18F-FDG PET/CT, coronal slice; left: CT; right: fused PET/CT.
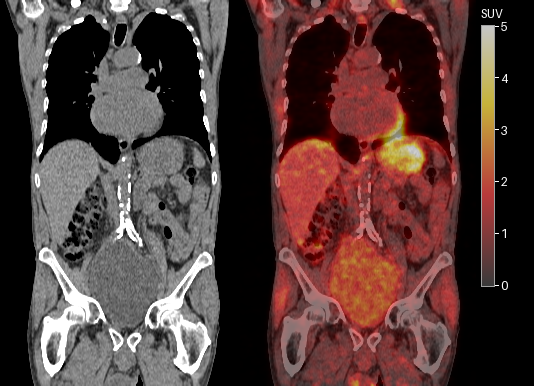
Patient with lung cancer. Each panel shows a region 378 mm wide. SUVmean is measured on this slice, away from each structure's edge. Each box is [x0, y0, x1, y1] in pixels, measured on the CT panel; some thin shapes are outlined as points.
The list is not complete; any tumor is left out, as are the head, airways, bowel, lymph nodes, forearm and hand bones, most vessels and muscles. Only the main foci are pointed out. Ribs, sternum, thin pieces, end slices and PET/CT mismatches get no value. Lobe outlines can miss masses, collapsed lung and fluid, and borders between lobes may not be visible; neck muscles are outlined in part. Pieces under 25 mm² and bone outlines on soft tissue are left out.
The plane lies in the middle of the trunk.
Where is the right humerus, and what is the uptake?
At [21, 0, 43, 18]; mean SUV 0.9.
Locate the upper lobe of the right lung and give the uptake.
At [46, 17, 108, 91]; mean SUV 0.3, well below the liver.
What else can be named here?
Left humerus: [201, 0, 205, 1]
Left iliac artery: [124, 219, 140, 244]
Right femur: [41, 305, 84, 376]; mean SUV 0.4
Left atrium: [93, 90, 151, 132]; mean SUV 1.1, below the liver
Bladder: [102, 300, 144, 325]; SUV up to 2.8 here
Left iliac bone and acetabulum: outline 204,251 210,255 211,261 205,267 201,267 191,279 184,290 180,306 166,308 156,327 149,327 148,325 145,327 145,317 150,305 157,300 167,298 192,269 195,260; mean SUV 0.6
Right clavicle: [71, 0, 79, 6]
Left external iliac artery: [159, 283, 160, 288]
Left iliopsoas muscle: outline 149,232 156,238 161,249 165,269 169,272 171,270 174,272 179,270 187,262 194,259 191,269 168,295 161,295 160,293 161,270 159,260 156,258 148,239; mean SUV 0.8
Right gluteus medius: [32, 277, 44, 314]; mean SUV 1.6
Stomach with its contents: [136, 137, 183, 173]; mean SUV 3.5; in or next to it: peak above the display maximum of SUV 5
Pulmonary artery: [103, 67, 144, 89]; mean SUV 1.1, below the liver
Left pubis: [126, 332, 139, 351]; mean SUV 0.9
Left femur: [160, 309, 209, 374]; mean SUV 0.4
Right common iliac artery: [110, 221, 123, 239]
Left gluteus minimus: [188, 272, 203, 314]; mean SUV 0.9
Lower lobe of the left lung: [154, 109, 210, 158] and [132, 139, 148, 147]; mean SUV 0.4, well below the liver
Left external iliac vein: [157, 290, 160, 297]
Left gluteus medius: [201, 275, 215, 312]; mean SUV 1.5
Heart muscle: [138, 105, 162, 134]; mean SUV 2.4, above the liver
Lower lobe of the right lung: [40, 112, 118, 162]; mean SUV 0.5, well below the liver
Spleen: [193, 148, 203, 166]
Middle lobe of the right lung: [46, 86, 92, 115]; mean SUV 0.4, well below the liver
Right ribs: [74, 19, 82, 23] and [58, 26, 69, 33] and [51, 37, 56, 42] and [46, 49, 50, 55] and [43, 64, 48, 70] and [42, 81, 45, 87] and [44, 97, 48, 111] and [41, 120, 45, 134] and [37, 142, 42, 155] and [35, 174, 38, 186]
Liver: [39, 141, 98, 243]; mean SUV 1.8
Vertebra: [108, 0, 129, 10]; mean SUV 0.9
Upper lobe of the left lung: [133, 13, 201, 115]; mean SUV 0.3, well below the liver
Left ribs: [156, 9, 165, 14] and [171, 15, 183, 20] and [187, 26, 192, 31] and [193, 37, 198, 44] and [197, 52, 201, 61] and [199, 69, 203, 78] and [199, 90, 205, 102] and [204, 116, 208, 130] and [210, 142, 214, 155] and [212, 172, 215, 185]
Aorta: [117, 157, 129, 214] and [113, 51, 137, 66]; mean SUV 1.2, below the liver
Left ventricle: [140, 107, 153, 128]; mean SUV 1.2, below the liver
Right pelvic bone around the acetabulum: outline 43,247 50,249 62,273 76,291 84,296 89,296 97,302 107,323 104,321 96,321 95,323 87,321 86,315 83,314 81,309 65,299 63,289 51,266 39,259 39,253; mean SUV 0.7
Right gluteus minimus: [44, 266, 57, 310]; mean SUV 0.9
Right iliopsoas muscle: [58, 259, 87, 293]; mean SUV 0.9
Right pubis: [108, 326, 123, 349]; mean SUV 1.1
Pancreas: [140, 167, 153, 177]; mean SUV 1.6, similar to the liver
IVC: [99, 172, 117, 214]; mean SUV 1.2, below the liver
A focus of increased uptake lies in the lower neck, left of the midline, at [150, 0, 155, 5]; SUV up to 3.3 here.